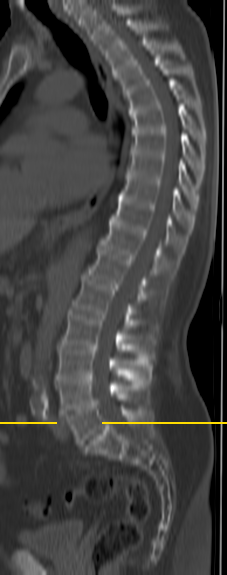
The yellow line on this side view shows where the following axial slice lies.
The line runs through the body of L5.
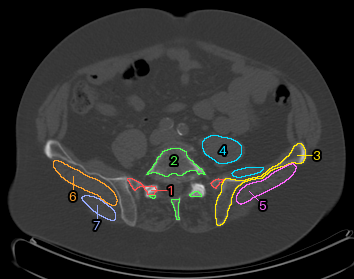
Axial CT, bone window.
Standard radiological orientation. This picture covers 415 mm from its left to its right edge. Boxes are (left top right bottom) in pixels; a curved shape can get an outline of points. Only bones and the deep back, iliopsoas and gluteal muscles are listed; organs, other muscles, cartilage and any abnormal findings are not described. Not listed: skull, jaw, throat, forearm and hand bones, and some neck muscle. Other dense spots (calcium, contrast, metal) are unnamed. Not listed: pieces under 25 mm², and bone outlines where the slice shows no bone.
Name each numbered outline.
1: sacrum
2: L5
3: left iliac bone
4: left psoas and iliacus
5: left gluteus medius
6: right gluteus medius
7: right gluteus maximus
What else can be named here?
Right iliac bone: outline 50,140 56,141 72,159 91,171 108,178 125,177 135,205 136,218 133,225 122,218 119,197 108,181 59,157 47,156 44,147
Left paraspinal muscles: (184 202 210 231)
Right paraspinal muscles: (139 201 171 230)
Left gluteus maximus: (234 200 254 216)
Right psoas muscle: (114 130 145 163)
Right iliacus muscle: (85 161 118 175)